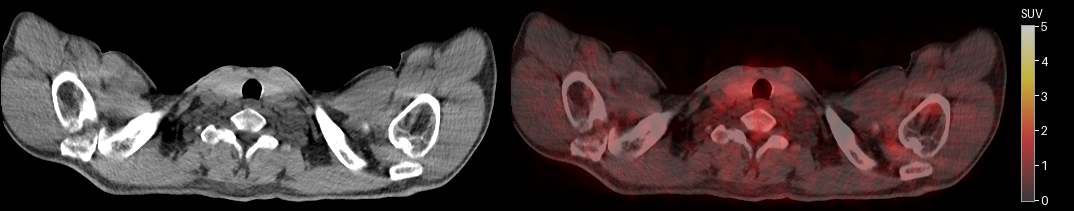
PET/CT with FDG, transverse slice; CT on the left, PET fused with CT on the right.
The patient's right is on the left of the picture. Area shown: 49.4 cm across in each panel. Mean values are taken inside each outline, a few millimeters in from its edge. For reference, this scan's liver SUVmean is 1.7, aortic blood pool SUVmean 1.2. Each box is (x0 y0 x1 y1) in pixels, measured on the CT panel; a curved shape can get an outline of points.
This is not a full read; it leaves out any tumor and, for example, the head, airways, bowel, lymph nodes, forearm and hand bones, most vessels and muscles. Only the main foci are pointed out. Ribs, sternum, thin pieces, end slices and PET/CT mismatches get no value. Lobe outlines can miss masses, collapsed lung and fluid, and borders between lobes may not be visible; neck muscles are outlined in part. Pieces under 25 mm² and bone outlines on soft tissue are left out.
The slice passes through the lower neck.
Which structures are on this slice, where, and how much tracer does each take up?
Left thyroid lobe at (261 81 277 97). Right thyroid lobe at (227 79 245 96). The left deep back muscles (part) are at (251 151 280 181), SUVmean about 0.6. The right deep back muscles (part) are at (206 145 234 176), SUVmean about 0.7. Left clavicle, outline 317,106 341,131 347,145 365,162 360,169 351,169 334,152 317,118, SUVmean about 0.5. The right clavicle is at (98 110 163 156), SUVmean about 0.6. Left humerus (389 93 439 160): SUVmean about 0.6. Right humerus, (52 71 98 135), SUVmean about 0.5. The left scapula is at (390 157 421 180), SUVmean about 0.8. Right scapula (61 128 97 161): SUVmean about 0.7. Vertebrae (parts of two levels), (231 109 265 131) and (201 125 234 142) and (261 136 276 144) and (223 137 242 158) and (246 139 276 159), SUVmean about 1.4.